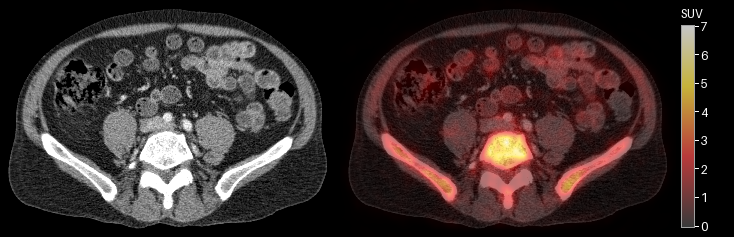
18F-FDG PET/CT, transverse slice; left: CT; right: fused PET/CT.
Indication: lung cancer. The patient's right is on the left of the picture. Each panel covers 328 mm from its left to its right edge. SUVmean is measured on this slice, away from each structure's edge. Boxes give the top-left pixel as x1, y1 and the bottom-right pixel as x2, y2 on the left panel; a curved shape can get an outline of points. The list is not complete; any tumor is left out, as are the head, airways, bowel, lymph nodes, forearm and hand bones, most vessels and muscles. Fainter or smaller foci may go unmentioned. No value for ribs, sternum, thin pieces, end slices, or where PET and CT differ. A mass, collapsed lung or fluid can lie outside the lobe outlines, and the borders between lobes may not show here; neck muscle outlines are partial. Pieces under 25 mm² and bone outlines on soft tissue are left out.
Lower abdomen, at the iliac crests.
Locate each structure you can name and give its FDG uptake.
[{"structure": "left common iliac artery", "location": "x1=182 y1=120 x2=191 y2=131"}, {"structure": "right common iliac artery", "location": "x1=163 y1=112 x2=173 y2=120"}, {"structure": "left common iliac vein", "location": "x1=157 y1=123 x2=174 y2=130"}, {"structure": "right common iliac vein", "location": "x1=140 y1=118 x2=159 y2=133"}, {"structure": "left deep back muscles", "location": "x1=175 y1=186 x2=216 y2=219", "uptake": "SUVmean about 0.7"}, {"structure": "right deep back muscles", "location": "x1=117 y1=182 x2=161 y2=219", "uptake": "SUVmean about 0.6"}, {"structure": "left gluteus medius", "location": "x1=243 y1=166 x2=273 y2=184"}, {"structure": "right gluteus medius", "location": "outline 55,162 65,163 76,169 87,178 93,187 88,187 58,170 55,167"}, {"structure": "left psoas", "location": "x1=195 y1=115 x2=231 y2=159", "uptake": "SUVmean about 0.8"}, {"structure": "right psoas", "location": "x1=103 y1=112 x2=136 y2=154", "uptake": "SUVmean about 0.8"}, {"structure": "left ilium", "location": "outline 285,137 291,138 291,144 284,153 249,171 225,199 220,197 215,186 225,172 255,160", "uptake": "SUVmean about 3.1"}, {"structure": "right ilium", "location": "outline 43,132 80,162 107,177 116,188 113,199 105,199 81,171 49,154 43,147", "uptake": "SUVmean about 3.1"}, {"structure": "vertebra", "location": "x1=140 y1=132 x2=191 y2=168 and x1=146 y1=174 x2=188 y2=207", "uptake": "SUVmean about 4.8"}]